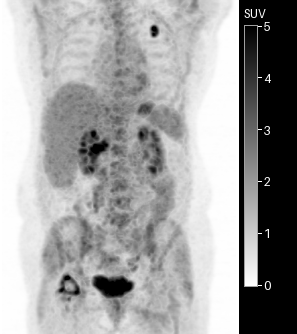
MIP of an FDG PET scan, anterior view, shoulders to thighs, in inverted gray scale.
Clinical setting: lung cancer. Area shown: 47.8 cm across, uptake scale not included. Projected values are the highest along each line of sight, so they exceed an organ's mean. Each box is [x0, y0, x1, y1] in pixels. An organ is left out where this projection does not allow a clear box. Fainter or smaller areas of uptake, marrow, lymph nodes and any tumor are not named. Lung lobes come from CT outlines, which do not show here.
| Structure | Location | Uptake |
|---|---|---|
| liver | [41, 81, 144, 190] | projected value about SUV 2.2 |
| spleen | [139, 102, 183, 145] | projected value about SUV 2.1 |
| left kidney | [132, 119, 166, 180] | peak above SUV 5, the top of the scale |
| right kidney | [72, 120, 102, 178] | peak above SUV 5, the top of the scale |
| urinary bladder | [91, 270, 134, 300] | peak above SUV 5, the top of the scale |
There is a focus of increased uptake in the left lung field, in or next to the left upper lobe (peak above SUV 5, the top of the scale), at [149, 24, 158, 36]. Focal uptake over the right femur, at [71, 284, 79, 295]: peak above SUV 5, the top of the scale. A focus of increased uptake lies over the right femur, at [58, 285, 64, 292]; peak above SUV 5, the top of the scale.
There is also increased uptake at [88, 143, 100, 159] on this projection (peak above SUV 5, the top of the scale).